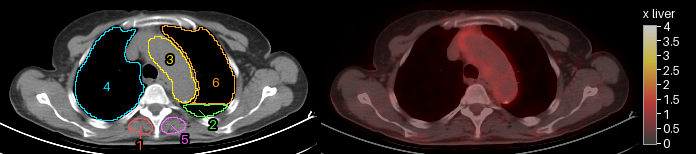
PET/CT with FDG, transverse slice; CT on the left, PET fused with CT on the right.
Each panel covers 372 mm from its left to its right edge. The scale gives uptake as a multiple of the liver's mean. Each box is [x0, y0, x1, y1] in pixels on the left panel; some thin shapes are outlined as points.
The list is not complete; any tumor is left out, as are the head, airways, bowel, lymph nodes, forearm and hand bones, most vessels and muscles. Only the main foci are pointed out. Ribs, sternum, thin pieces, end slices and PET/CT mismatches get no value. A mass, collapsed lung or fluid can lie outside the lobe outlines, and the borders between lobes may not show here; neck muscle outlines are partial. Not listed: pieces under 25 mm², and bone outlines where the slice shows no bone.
The slice passes through the chest.
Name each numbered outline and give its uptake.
1: right deep back muscles, mean uptake 0.4 times the liver's
2: left lower lobe
3: aorta, mean uptake 0.7 times the liver's
4: right upper lobe, mean uptake 0.2 times the liver's
5: left deep back muscles, mean uptake 0.3 times the liver's
6: left upper lobe, mean uptake 0.2 times the liver's
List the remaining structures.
Left scapula: outline 266,86 274,88 275,92 266,96 253,113 236,120 232,124 230,131 217,130 218,127 227,125 253,109 259,103 263,89
Right scapula: outline 42,93 47,96 50,104 61,117 66,120 69,119 93,133 84,135 77,125 60,118 48,104 39,101 37,95
Sternum: [134, 16, 180, 26]
Vertebrae (parts of two levels): [143, 85, 167, 103] and [141, 108, 149, 112] and [161, 108, 168, 112] and outline 168,110 170,110 170,112 161,120 158,125 157,136 155,136 155,127 152,121 141,112 158,116
Right ribs: [79, 50, 88, 65] and [70, 94, 77, 111] and [120, 100, 143, 122] and [91, 119, 106, 127]
Left ribs: [228, 57, 237, 76] and [228, 100, 237, 112] and [168, 101, 179, 109] and [201, 117, 216, 125]